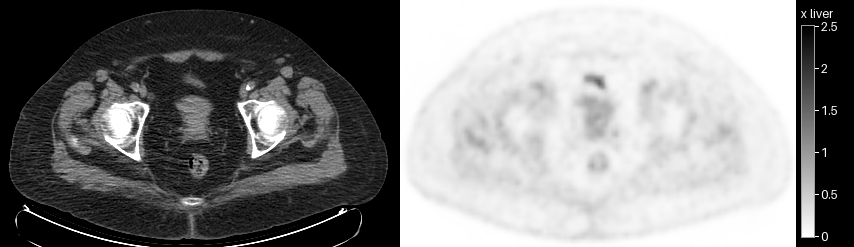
FDG PET/CT, axial slice; left: CT; right: PET, darker meaning more uptake.
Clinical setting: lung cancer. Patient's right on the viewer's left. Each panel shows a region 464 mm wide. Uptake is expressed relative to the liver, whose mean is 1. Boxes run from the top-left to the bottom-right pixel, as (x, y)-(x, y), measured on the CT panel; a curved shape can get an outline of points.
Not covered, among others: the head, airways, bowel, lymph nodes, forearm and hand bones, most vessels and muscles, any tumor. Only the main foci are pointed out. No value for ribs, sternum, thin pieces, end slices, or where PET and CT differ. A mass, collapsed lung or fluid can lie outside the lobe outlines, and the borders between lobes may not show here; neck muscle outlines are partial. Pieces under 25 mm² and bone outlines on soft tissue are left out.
The slice passes through the pelvis.
The left external iliac or femoral artery is at (246, 82)-(254, 90). Right external iliac or femoral artery: (131, 83)-(139, 91). Left external iliac or femoral vein at (239, 87)-(247, 98). Right external iliac or femoral vein at (139, 87)-(147, 96). The left gluteus maximus is at outline (333, 141) (339, 147) (343, 163) (335, 174) (318, 181) (263, 192) (233, 203) (218, 201) (219, 195) (229, 185) (267, 170) (315, 159), mean uptake 0.3 times the liver's. Right gluteus maximus, outline (61, 150) (75, 161) (93, 169) (149, 183) (164, 194) (171, 201) (171, 205) (160, 207) (120, 193) (84, 187) (66, 180) (57, 172) (54, 164) (56, 155), mean uptake 0.4 times the liver's. Left gluteus medius: (312, 105)-(324, 121). Right gluteus medius, (57, 99)-(81, 149), mean uptake 0.5 times the liver's. Left gluteus minimus at (293, 96)-(306, 135). Right gluteus minimus: (79, 105)-(102, 146). Left iliopsoas (253, 77)-(286, 100): mean uptake 0.4 times the liver's. The right iliopsoas is at (105, 80)-(129, 101), mean uptake 0.4 times the liver's. Left hip bone around the acetabulum (238, 100)-(284, 157): mean uptake 0.3 times the liver's. Right hip bone around the acetabulum, (107, 102)-(148, 160), mean uptake 0.4 times the liver's. Coccyx or lowest sacrum: (183, 198)-(201, 204). Left femur (258, 104)-(286, 134): mean uptake 0.1 times the liver's. Right femur (101, 107)-(131, 138): mean uptake 0.2 times the liver's.